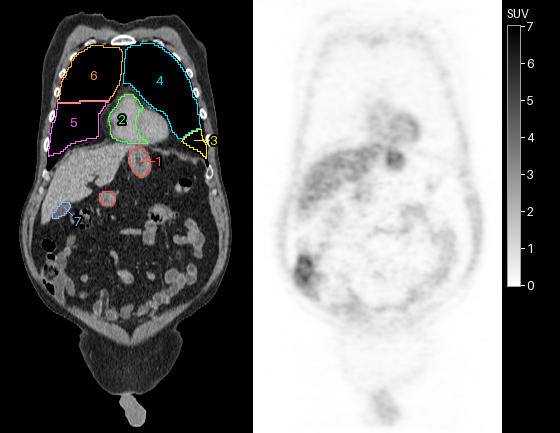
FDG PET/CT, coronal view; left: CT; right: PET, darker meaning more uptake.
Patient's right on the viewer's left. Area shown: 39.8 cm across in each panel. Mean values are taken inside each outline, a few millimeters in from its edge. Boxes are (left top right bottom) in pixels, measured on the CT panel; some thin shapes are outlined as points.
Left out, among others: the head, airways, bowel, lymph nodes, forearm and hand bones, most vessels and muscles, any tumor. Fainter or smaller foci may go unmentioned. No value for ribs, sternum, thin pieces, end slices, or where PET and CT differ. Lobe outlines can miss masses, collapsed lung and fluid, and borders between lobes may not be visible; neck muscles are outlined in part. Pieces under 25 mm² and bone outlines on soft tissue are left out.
The plane lies in the front part of the trunk.
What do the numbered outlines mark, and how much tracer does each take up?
1: stomach with its contents, mean SUV 2.3; in or next to it: SUV up to 4.2 here
2: right ventricle, mean SUV 1.2, below the liver
3: lower lobe of the left lung, mean SUV 0.2, well below the liver
4: upper lobe of the left lung, mean SUV 0.2, well below the liver
5: middle lobe of the right lung, mean SUV 0.2, well below the liver
6: upper lobe of the right lung, mean SUV 0.2, well below the liver
7: gallbladder, mean SUV 1.2, below the liver
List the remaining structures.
Liver: (40 142 135 224); mean SUV 2.2
Lower lobe of the right lung: (47 154 59 168)
Heart muscle: (136 109 169 143); mean SUV 1.5, below the liver
Left ventricle: (145 114 164 138); mean SUV 1.8, below the liver
Portal or splenic vein: (87 176 93 181)
Sternum: (112 34 133 44)
Right ribs: (85 41 92 46) and (70 52 75 61) and (59 69 64 78) and (54 88 58 96) and (49 111 54 121) and (43 139 48 151)
Left ribs: (156 39 163 46) and (173 54 178 59) and (186 69 192 78) and (193 88 197 96) and (200 109 205 119) and (206 135 211 143) and (206 165 211 177)
Further areas of uptake in the abdomen or pelvis: (51 259 57 265), (48 276 54 282) and (44 268 47 271); brightest of these: SUV up to 5.0 here.